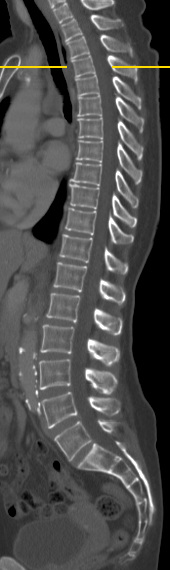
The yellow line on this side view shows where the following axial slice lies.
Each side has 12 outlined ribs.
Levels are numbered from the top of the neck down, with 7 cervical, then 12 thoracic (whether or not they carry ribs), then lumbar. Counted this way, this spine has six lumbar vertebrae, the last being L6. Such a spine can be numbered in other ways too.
Level: T4.
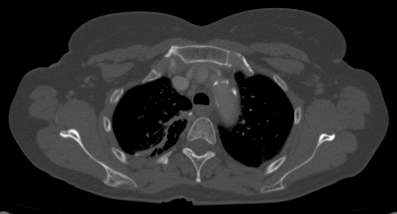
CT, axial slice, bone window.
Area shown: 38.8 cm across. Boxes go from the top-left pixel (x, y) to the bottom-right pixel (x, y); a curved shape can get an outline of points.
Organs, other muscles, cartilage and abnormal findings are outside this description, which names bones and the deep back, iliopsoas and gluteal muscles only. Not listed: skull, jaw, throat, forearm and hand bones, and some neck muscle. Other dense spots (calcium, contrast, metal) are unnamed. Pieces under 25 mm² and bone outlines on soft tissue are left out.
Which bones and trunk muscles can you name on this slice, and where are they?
Structures:
T4 vertebra: (187, 117) to (216, 144) and outline (184, 149) (198, 155) (209, 152) (214, 153) (213, 157) (208, 158) (202, 164) (199, 170) (199, 181) (197, 180) (197, 169) (183, 152)
Left 2nd rib: (274, 74) to (286, 90)
Left 3rd rib: (294, 108) to (300, 124)
Left 4th rib: (264, 158) to (283, 173)
Right 1st rib: (143, 70) to (159, 83)
Right 2nd rib: (110, 90) to (122, 103)
Right 3rd rib: (104, 117) to (109, 130)
Right 4th rib: (112, 148) to (126, 163)
Right 5th rib: (155, 149) to (174, 163)
Sternum: (172, 45) to (229, 64)
Right clavicle: (169, 59) to (175, 67)
Left scapula: outline (322, 133) (334, 134) (334, 138) (321, 143) (306, 163) (291, 171) (283, 179) (281, 188) (262, 189) (274, 184) (289, 170) (304, 162) (312, 154)
Right scapula: outline (70, 128) (77, 130) (84, 147) (93, 157) (129, 177) (135, 184) (107, 184) (103, 167) (76, 141) (60, 135) (62, 130)
Left deep back muscles: (203, 159) to (228, 178)
Right deep back muscles: (166, 158) to (194, 177)